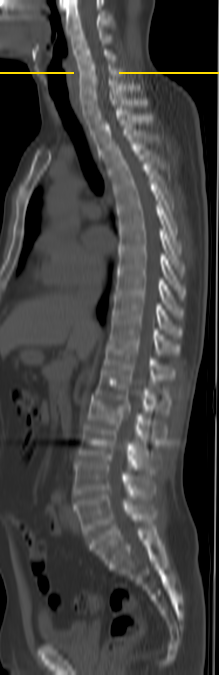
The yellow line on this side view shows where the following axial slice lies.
The slice is at C5.
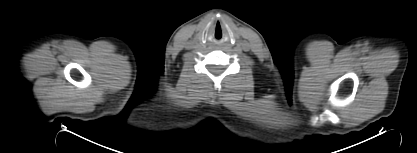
CT, axial slice, soft-tissue window.
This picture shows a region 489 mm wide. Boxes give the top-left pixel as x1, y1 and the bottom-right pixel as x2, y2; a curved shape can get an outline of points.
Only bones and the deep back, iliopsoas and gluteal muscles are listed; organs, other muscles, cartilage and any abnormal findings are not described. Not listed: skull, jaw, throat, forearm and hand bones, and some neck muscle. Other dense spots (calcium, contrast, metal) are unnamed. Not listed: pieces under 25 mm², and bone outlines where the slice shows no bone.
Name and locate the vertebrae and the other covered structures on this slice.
C5 vertebra: x1=195 y1=51 x2=238 y2=89. Left humerus: x1=330 y1=72 x2=358 y2=106. The right humerus is at x1=64 y1=63 x2=90 y2=87. Left scapula at x1=325 y1=110 x2=338 y2=122.